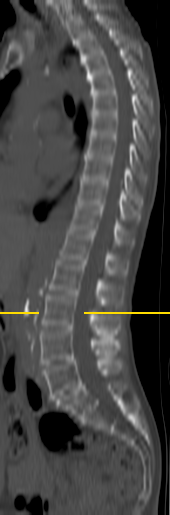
Sagittal CT along the spine; the yellow line, broken over the vertebra, marks the level of the next picture.
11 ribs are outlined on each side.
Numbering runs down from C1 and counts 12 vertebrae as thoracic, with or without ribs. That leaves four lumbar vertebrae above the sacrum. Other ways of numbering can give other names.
Level: L2.
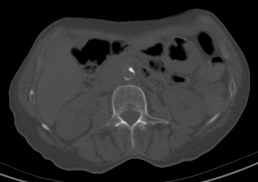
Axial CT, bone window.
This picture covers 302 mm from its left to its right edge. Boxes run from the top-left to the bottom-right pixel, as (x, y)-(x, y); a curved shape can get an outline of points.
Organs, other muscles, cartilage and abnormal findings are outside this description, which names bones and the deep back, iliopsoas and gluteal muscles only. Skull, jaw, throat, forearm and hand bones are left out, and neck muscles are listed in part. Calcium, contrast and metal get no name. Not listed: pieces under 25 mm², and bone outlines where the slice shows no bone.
| Structure | Location |
|---|---|
| L2 vertebra | outline (127, 85) (141, 90) (145, 110) (150, 117) (167, 122) (138, 122) (132, 128) (132, 136) (131, 130) (124, 123) (106, 126) (113, 115) (114, 91) |
| left 10th rib | (230, 79)-(235, 94) |
| left 11th rib | (208, 114)-(218, 123) |
| right 10th rib | (29, 91)-(33, 102) |
| right 11th rib | (42, 123)-(49, 130) |
| left deep back muscles | (138, 126)-(183, 157) |
| right deep back muscles | (80, 132)-(129, 160) |
| left psoas | (149, 94)-(168, 116) |
| right psoas | (94, 98)-(107, 122) |